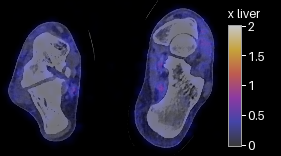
[18F]FDG PET/CT, axial slice; fused image.
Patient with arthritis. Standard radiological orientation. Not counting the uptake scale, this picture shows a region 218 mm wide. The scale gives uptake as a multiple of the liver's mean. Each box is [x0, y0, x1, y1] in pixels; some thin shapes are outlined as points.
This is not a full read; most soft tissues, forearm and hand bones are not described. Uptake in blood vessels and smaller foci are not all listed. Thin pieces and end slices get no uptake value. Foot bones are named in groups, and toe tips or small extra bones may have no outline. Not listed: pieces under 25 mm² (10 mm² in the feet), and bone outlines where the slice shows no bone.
Ankle or foot level.
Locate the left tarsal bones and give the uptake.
At [147, 18, 204, 136]; about 0.1 x liver.
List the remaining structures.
Right tarsal bones: [21, 31, 71, 135]; about 0.1 x liver